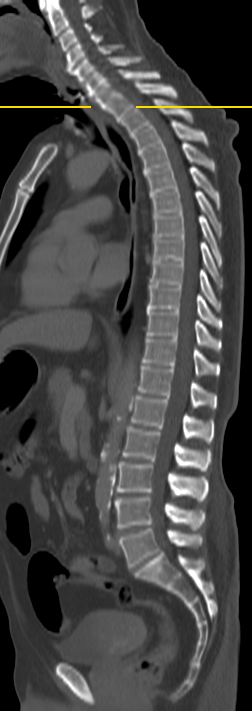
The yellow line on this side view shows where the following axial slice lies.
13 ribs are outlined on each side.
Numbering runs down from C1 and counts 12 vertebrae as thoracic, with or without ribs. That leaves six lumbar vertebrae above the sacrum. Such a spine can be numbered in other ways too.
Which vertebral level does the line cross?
The line crosses the T1 vertebral body.
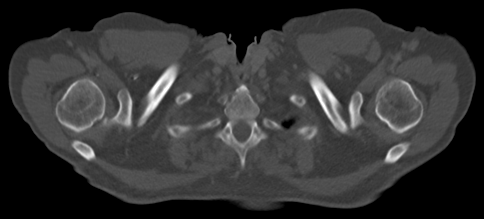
Transverse CT slice, bone window.
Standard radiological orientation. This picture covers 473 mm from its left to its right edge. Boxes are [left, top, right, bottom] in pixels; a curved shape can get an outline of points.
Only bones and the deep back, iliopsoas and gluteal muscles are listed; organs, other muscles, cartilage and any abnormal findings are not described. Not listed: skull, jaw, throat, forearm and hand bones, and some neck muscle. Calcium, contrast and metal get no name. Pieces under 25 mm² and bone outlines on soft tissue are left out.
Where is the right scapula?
At [93, 92, 133, 130] and [72, 140, 95, 160].
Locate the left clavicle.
Outline 308,69 321,78 336,100 347,131 338,129 328,117 308,81.
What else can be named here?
Right deep back muscles: [200, 141, 236, 169]
Left humerus: [375, 78, 422, 133]
Right clavicle: outline 174,61 179,63 177,75 154,109 139,124 149,92
T1 vertebra: [224, 92, 258, 119]
Left deep back muscles: [248, 143, 280, 171]
Right 2nd rib: [168, 126, 191, 137] and [197, 118, 221, 129]
Right 1st rib: [177, 93, 191, 103]
Left 1st rib: [289, 95, 305, 106]
Right humerus: [56, 78, 105, 133]
Part of C7: [235, 86, 248, 93]
Part of T2: outline 230,120 234,120 232,136 239,143 243,143 252,131 249,120 254,120 268,135 249,147 243,165 235,149 215,137 215,132 222,131
Left scapula: [346, 93, 384, 133] and [384, 143, 408, 163]
Left 2nd rib: [297, 127, 316, 138] and [262, 118, 278, 127]